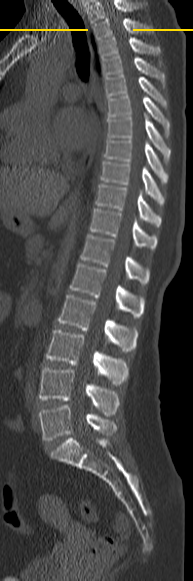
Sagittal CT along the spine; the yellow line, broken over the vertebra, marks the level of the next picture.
The line runs through the body of T2.
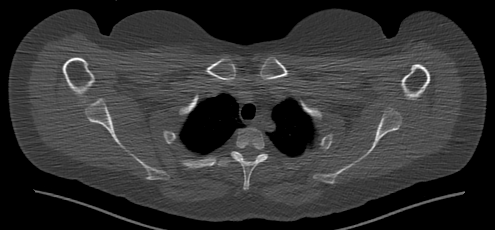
Transverse CT slice, bone window.
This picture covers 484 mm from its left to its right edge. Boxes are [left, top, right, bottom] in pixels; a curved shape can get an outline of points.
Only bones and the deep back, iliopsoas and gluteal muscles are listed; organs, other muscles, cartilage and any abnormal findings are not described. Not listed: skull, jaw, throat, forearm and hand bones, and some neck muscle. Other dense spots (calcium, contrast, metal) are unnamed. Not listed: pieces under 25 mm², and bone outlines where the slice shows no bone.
Structures:
T2: [237, 128, 264, 148] and outline 232,152 241,155 246,162 253,162 258,155 267,155 264,161 258,162 251,171 248,177 248,188 243,188 245,174 242,165 234,161
Part of T3: [218, 158, 228, 165]
Left rib 1: [302, 101, 321, 117]
Left rib 2: [320, 134, 331, 150]
Right rib 1: [180, 95, 197, 114]
Right rib 2: [165, 131, 174, 144]
Right rib 3: [183, 157, 217, 167]
Left clavicle: [260, 57, 289, 80]
Right clavicle: [205, 58, 235, 81]
Left humerus: [400, 63, 430, 101]
Right humerus: [62, 57, 95, 106]
Left scapula: outline 388,107 401,116 397,130 381,137 364,158 335,181 326,182 315,177 317,173 334,172 363,155 370,148 377,125
Right scapula: outline 97,98 104,100 121,143 147,164 163,170 167,175 165,178 146,177 138,163 109,132 87,118 85,107
Left paraspinal muscles: [252, 165, 284, 187]
Right paraspinal muscles: [212, 163, 242, 185]